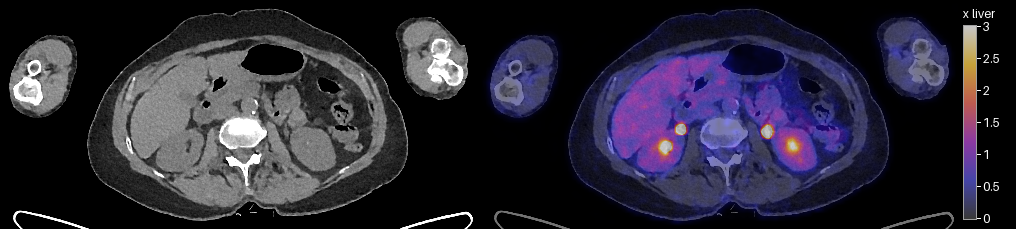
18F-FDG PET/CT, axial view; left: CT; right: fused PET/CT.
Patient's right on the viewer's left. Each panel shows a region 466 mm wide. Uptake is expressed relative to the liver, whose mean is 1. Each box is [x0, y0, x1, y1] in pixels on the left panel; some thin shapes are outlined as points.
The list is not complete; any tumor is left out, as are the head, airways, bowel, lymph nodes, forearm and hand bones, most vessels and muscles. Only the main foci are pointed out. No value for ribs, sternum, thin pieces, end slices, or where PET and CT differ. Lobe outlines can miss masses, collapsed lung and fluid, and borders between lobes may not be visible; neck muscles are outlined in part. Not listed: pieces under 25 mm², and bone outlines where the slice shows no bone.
Abdomen.
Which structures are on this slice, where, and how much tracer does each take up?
On this slice:
Gallbladder: [180, 92, 196, 107]
Left kidney: [290, 128, 335, 169]; mean uptake 1.4 times the liver's
Right kidney: [157, 130, 202, 170]; mean uptake 1.3 times the liver's
Liver: [131, 52, 243, 157]; mean uptake on this slice 1.0 times the whole liver's mean
Pancreas: [217, 82, 246, 103]; mean uptake 0.8 times the liver's
Stomach: [223, 42, 305, 83]; mean uptake 0.3 times the liver's
Aorta: [241, 96, 257, 112]; mean uptake 0.8 times the liver's
Inferior vena cava: [217, 105, 234, 118]
Left deep back muscles: [252, 163, 313, 202]; mean uptake 0.2 times the liver's
Right deep back muscles: [179, 171, 242, 204]; mean uptake 0.2 times the liver's
Left psoas: [268, 125, 285, 155]
Right psoas: [205, 131, 218, 159]; mean uptake 0.2 times the liver's
Vertebra: [220, 121, 265, 149] and outline 253,155 259,156 259,163 248,165 248,189 246,189 243,171 239,166 230,166 227,159 234,158 241,164 246,164
Right rib: [126, 139, 131, 153]
On PET there is increased uptake at [280, 124, 292, 138] and [306, 138, 318, 151], in or next to the left kidney (highest among them: peak above 3 times the liver's mean, the top of the scale). Increased uptake in or close to the right kidney lies at [177, 140, 191, 155] and [194, 123, 204, 134]; highest among them: peak above 3 times the liver's mean, the top of the scale.